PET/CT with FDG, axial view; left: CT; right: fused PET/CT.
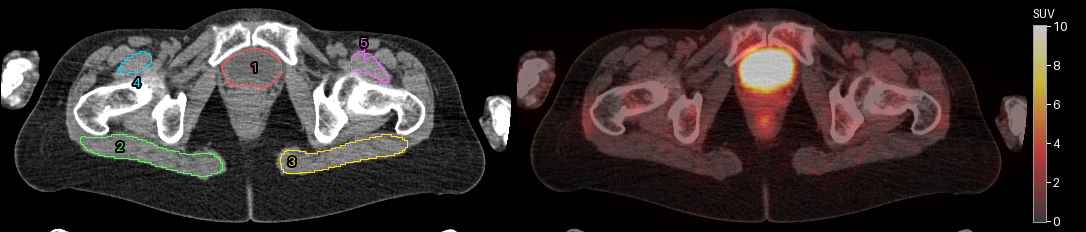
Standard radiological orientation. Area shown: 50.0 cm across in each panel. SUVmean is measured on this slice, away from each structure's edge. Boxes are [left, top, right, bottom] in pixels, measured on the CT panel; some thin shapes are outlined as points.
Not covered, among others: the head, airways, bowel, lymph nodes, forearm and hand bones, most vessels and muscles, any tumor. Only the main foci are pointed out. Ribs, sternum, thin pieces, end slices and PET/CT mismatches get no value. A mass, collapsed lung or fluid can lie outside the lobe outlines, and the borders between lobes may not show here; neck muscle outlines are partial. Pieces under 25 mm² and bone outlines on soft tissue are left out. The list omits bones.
Pelvis.
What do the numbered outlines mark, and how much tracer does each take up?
1: urinary bladder, peak over SUV 10, where the scale ends
2: right gluteus maximus, SUVmean about 0.7
3: left gluteus maximus, SUVmean about 0.7
4: right iliopsoas, SUVmean about 0.8
5: left iliopsoas, SUVmean about 1.2
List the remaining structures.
Left femoral vein: [328, 45, 336, 55]
Further areas of uptake in the abdomen or pelvis: [244, 116, 253, 125]; peak SUV 4.9 in this picture.